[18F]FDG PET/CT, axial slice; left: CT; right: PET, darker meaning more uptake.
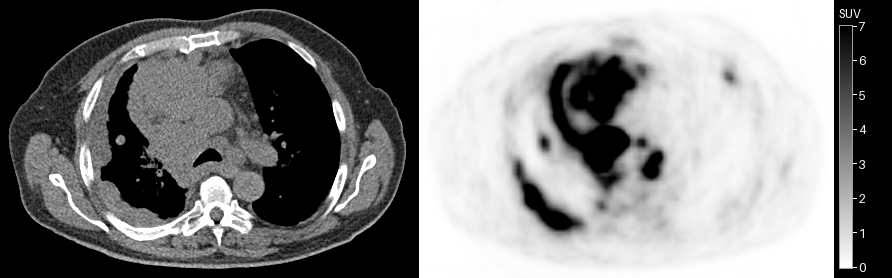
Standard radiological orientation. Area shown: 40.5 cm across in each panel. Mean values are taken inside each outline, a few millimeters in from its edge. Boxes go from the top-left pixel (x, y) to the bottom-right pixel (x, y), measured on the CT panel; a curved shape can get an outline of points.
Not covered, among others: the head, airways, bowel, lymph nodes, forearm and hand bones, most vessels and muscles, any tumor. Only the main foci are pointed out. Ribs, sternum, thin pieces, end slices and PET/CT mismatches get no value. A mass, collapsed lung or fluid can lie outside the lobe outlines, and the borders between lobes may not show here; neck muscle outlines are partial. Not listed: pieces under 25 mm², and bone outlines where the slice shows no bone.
The slice passes through the chest.
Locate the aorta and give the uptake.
At (195, 99) to (233, 131) and (234, 170) to (265, 201); SUVmean 1.4.
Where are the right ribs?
At (123, 45) to (143, 60) and (83, 81) to (100, 120) and (80, 147) to (93, 186) and outline (198, 201) (202, 208) (200, 213) (176, 234) (140, 240) (121, 231) (109, 218) (111, 216) (134, 229) (152, 229) (185, 215).
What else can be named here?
Left deep back muscles: (223, 230) to (263, 249); SUVmean 1.0
Left ribs: (288, 41) to (316, 67) and (332, 102) to (344, 131) and outline (343, 165) (345, 165) (344, 183) (330, 211) (325, 214) (332, 201) (329, 195) (335, 176) and (231, 200) to (252, 225)
Left lower lobe: (252, 170) to (327, 224); SUVmean 0.5
Sternum: (186, 31) to (221, 52)
Vertebrae (parts of two levels): (201, 178) to (230, 200) and outline (209, 204) (228, 205) (228, 209) (230, 210) (230, 214) (232, 216) (234, 216) (235, 218) (240, 219) (241, 221) (247, 222) (248, 231) (247, 232) (241, 232) (239, 229) (234, 228) (234, 227) (231, 226) (230, 224) (223, 224) (221, 223) (221, 219) (223, 218) (224, 212) (223, 209) (221, 208) (220, 206) (218, 206) (217, 204) (215, 204) (214, 206) (212, 206) (211, 208) (208, 210) (208, 217) (213, 221) (213, 223) (211, 224) (208, 223) (203, 224) (202, 226) (200, 226) (196, 231) (192, 232) (191, 234) (184, 234) (184, 229) (185, 229) (189, 224) (191, 224) (192, 222) (197, 221) (198, 219) (204, 214) (204, 207) and (214, 227) to (222, 243)
Left scapula: outline (370, 155) (375, 159) (374, 164) (362, 173) (356, 194) (344, 206) (335, 210) (335, 207) (343, 203) (355, 190) (363, 161)
Right scapula: outline (52, 174) (61, 176) (73, 204) (88, 218) (103, 223) (107, 230) (84, 218) (72, 208) (66, 192) (51, 181) (50, 175)
Left upper lobe: (231, 41) to (339, 189); SUVmean 0.5
Pulmonary artery: (241, 139) to (273, 163)
Right deep back muscles: (175, 229) to (213, 249); SUVmean 0.9
Increased uptake in the chest, right of the midline, next to the aorta covers (120, 50) to (246, 212) (peak above SUV 7, the top of the scale). An area of increased uptake lies in the chest, right of the midline, next to a right rib, covering (93, 158) to (166, 231); peak above SUV 7, the top of the scale. A focus of increased uptake lies in the right lung field, at (119, 133) to (132, 153); peak SUV 6.9 in this picture. A focus of increased uptake lies in the left lung field, in or next to the left upper lobe, at (304, 70) to (316, 83); peak SUV 4.9 in this picture.